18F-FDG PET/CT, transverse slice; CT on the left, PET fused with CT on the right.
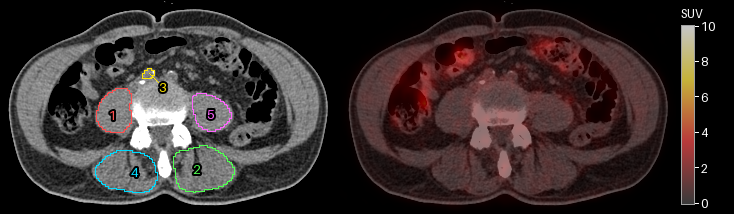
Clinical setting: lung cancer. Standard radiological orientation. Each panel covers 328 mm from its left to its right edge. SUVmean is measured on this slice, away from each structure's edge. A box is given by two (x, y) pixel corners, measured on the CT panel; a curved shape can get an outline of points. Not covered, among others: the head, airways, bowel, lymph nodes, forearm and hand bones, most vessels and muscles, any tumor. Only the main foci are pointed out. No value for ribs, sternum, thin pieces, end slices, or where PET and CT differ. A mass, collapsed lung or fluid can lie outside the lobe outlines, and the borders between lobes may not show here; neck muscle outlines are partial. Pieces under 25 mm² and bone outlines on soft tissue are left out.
Abdomen.
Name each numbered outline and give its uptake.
1: right psoas, SUVmean 0.8
2: left deep back muscles, SUVmean 0.8
3: right common iliac artery
4: right deep back muscles, SUVmean 0.7
5: left psoas, SUVmean 0.8
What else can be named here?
Left common iliac artery: (167, 70)-(177, 80)
Vertebrae (parts of two levels): (131, 102)-(191, 145) and (139, 136)-(151, 147) and (173, 136)-(184, 146) and (158, 152)-(171, 177); SUVmean 1.3